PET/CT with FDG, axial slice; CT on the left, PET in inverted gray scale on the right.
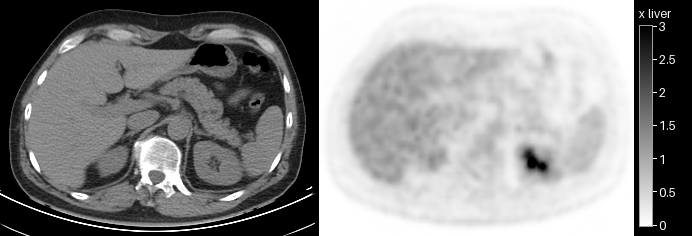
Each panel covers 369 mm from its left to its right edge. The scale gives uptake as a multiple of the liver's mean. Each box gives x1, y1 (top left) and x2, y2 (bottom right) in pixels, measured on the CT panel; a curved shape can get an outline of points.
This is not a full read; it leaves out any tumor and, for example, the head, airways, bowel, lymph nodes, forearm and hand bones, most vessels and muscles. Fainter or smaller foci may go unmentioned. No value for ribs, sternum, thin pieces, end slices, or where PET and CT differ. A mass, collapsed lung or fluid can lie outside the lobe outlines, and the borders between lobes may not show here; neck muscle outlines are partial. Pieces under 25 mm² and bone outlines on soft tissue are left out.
Abdominal level.
Anatomy and uptake:
- Left adrenal gland: x1=194 y1=127 x2=209 y2=135
- Right adrenal gland: x1=123 y1=130 x2=138 y2=138
- Left kidney: x1=193 y1=141 x2=241 y2=185; mean uptake 1.3 times the liver's
- Right kidney: x1=97 y1=146 x2=127 y2=175; mean uptake 1.1 times the liver's
- Liver: x1=29 y1=41 x2=195 y2=186; mean uptake on this slice 1.0 times the whole liver's mean
- Pancreas: outline 178,77 197,79 213,93 214,98 221,103 220,119 228,120 229,126 238,132 237,145 231,145 208,133 199,120 203,112 202,105 191,94 184,90 174,95 161,93 161,88 167,82; mean uptake 0.6 times the liver's
- Spleen: x1=242 y1=105 x2=283 y2=176; mean uptake 0.7 times the liver's
- Stomach: x1=164 y1=41 x2=237 y2=79; mean uptake 0.4 times the liver's
- Aorta: x1=167 y1=118 x2=188 y2=139; mean uptake 0.8 times the liver's
- Inferior vena cava: x1=126 y1=111 x2=157 y2=129; mean uptake 0.8 times the liver's
- Portal and splenic vein: x1=102 y1=95 x2=147 y2=113 and x1=184 y1=94 x2=202 y2=117; mean uptake 0.8 times the liver's
- Left deep back muscles: x1=156 y1=194 x2=215 y2=215; mean uptake 0.3 times the liver's
- Right deep back muscles: x1=94 y1=186 x2=146 y2=208; mean uptake 0.3 times the liver's
- Vertebra: x1=136 y1=137 x2=180 y2=196; mean uptake 0.7 times the liver's
- Right ribs: x1=60 y1=40 x2=71 y2=51 and x1=38 y1=71 x2=45 y2=84 and x1=25 y1=104 x2=30 y2=118 and x1=29 y1=152 x2=39 y2=171 and x1=71 y1=192 x2=87 y2=198
- Left ribs: x1=284 y1=76 x2=289 y2=92 and x1=286 y1=113 x2=291 y2=127 and x1=270 y1=154 x2=280 y2=171 and x1=174 y1=178 x2=190 y2=194 and x1=221 y1=191 x2=243 y2=200
On PET there is increased uptake at x1=205 y1=149 x2=228 y2=171, in or next to the left kidney (peak over 3 x liver, where the scale ends).